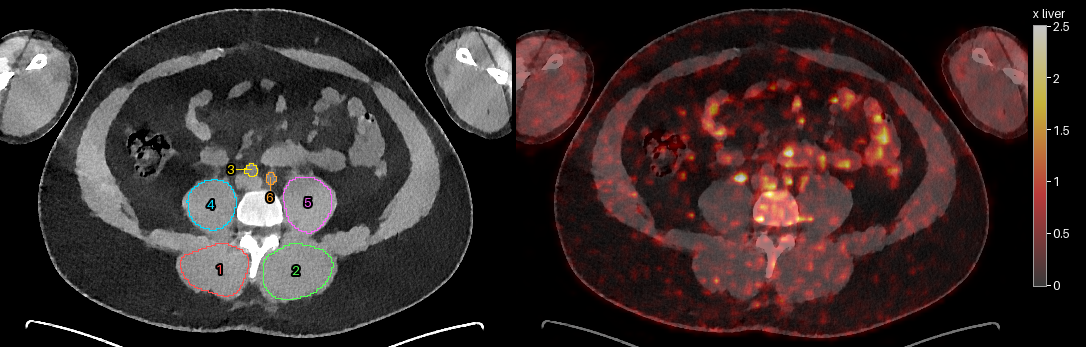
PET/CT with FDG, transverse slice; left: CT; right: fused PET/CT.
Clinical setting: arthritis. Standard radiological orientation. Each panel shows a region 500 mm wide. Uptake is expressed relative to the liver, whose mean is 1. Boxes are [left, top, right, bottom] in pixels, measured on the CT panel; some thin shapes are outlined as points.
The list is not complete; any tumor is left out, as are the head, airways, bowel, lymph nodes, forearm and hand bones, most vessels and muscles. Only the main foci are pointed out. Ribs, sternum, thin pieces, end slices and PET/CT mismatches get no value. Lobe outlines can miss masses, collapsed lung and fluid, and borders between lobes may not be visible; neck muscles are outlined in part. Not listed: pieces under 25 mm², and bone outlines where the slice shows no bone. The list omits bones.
The slice passes through the abdomen.
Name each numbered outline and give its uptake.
1: right paraspinal muscles, about 0.3 x liver
2: left paraspinal muscles, about 0.3 x liver
3: right common iliac artery
4: right psoas muscle, about 0.2 x liver
5: left psoas muscle, about 0.3 x liver
6: left common iliac artery
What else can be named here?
Left common iliac vein: [252, 179, 260, 185]
Right common iliac vein: [237, 176, 248, 185]
There is increased uptake outside the named organs at [219, 174, 229, 181] (peak above the display maximum of 2.5 x liver).